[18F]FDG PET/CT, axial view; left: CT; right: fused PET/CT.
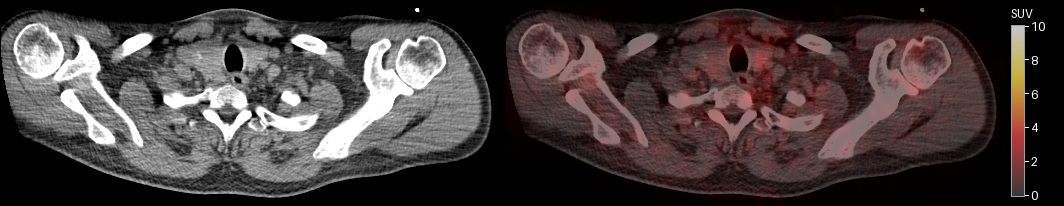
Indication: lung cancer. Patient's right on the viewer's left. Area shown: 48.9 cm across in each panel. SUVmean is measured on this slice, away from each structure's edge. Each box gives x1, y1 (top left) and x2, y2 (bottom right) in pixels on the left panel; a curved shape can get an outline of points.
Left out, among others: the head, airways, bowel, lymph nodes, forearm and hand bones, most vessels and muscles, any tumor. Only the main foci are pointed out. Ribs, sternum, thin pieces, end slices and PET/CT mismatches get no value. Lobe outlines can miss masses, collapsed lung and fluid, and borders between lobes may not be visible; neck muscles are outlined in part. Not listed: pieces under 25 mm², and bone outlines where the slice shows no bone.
Lower neck and top of the chest.
Anatomy and uptake:
- Left thyroid lobe: x1=243 y1=51 x2=261 y2=70; SUVmean about 2.1
- Right thyroid lobe: x1=200 y1=49 x2=223 y2=78; SUVmean about 1.2
- Left deep back muscles: x1=235 y1=128 x2=268 y2=159; SUVmean about 0.8
- Right deep back muscles: x1=186 y1=124 x2=220 y2=156; SUVmean about 0.8
- Left clavicle: x1=292 y1=35 x2=328 y2=54; SUVmean about 0.8
- Right clavicle: x1=120 y1=34 x2=152 y2=56; SUVmean about 0.6
- Left humerus: x1=395 y1=36 x2=445 y2=88; SUVmean about 1.1
- Right humerus: x1=14 y1=24 x2=63 y2=77; SUVmean about 0.8
- Left scapula: outline 384,39 388,40 389,46 381,55 381,66 393,69 413,88 412,93 398,95 391,108 355,138 346,154 316,156 315,150 323,137 349,120 364,105 368,96 365,63 371,47; SUVmean about 0.8
- Right scapula: outline 76,36 83,37 95,54 99,68 94,79 133,123 141,138 140,145 134,143 125,120 93,88 79,84 76,95 86,111 112,133 113,143 93,139 83,116 61,100 61,93 70,84 54,81 53,76 65,61 78,55 80,46; SUVmean about 1.0
- Vertebrae (parts of two levels): x1=211 y1=85 x2=247 y2=107 and outline 206,110 217,114 223,123 228,125 233,124 237,116 248,118 236,128 226,144 220,127 203,115 203,111 and x1=238 y1=111 x2=250 y2=116 and x1=249 y1=119 x2=265 y2=130; SUVmean about 1.3
- Right rib: x1=164 y1=91 x2=208 y2=107
- Left ribs: x1=281 y1=91 x2=299 y2=104 and x1=256 y1=107 x2=316 y2=130